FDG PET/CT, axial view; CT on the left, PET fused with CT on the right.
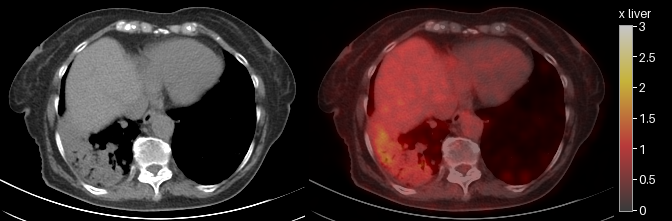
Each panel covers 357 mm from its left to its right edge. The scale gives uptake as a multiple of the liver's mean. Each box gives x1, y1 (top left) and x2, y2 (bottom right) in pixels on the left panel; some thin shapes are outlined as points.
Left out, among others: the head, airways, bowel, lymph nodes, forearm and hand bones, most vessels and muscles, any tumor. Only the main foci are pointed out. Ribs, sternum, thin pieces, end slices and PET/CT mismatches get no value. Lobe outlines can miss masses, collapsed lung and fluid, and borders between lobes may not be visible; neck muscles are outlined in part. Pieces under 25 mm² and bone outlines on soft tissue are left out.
Level of the lung bases and upper abdomen.
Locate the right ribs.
At x1=74 y1=42 x2=85 y2=52 and x1=59 y1=65 x2=66 y2=77 and x1=55 y1=97 x2=58 y2=110 and x1=56 y1=134 x2=64 y2=158 and x1=131 y1=166 x2=135 y2=175 and x1=83 y1=184 x2=106 y2=194.
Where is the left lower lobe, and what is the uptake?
At x1=168 y1=84 x2=255 y2=183; mean uptake 0.2 times the liver's.
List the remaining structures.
Aorta: x1=151 y1=114 x2=175 y2=139; mean uptake 0.7 times the liver's
Liver: x1=67 y1=38 x2=140 y2=131; here 1.0 times the whole liver's mean
Left ventricle: x1=191 y1=59 x2=215 y2=85
Right deep back muscles: x1=115 y1=183 x2=152 y2=198; mean uptake 0.5 times the liver's
Vertebrae (parts of two levels): x1=139 y1=161 x2=170 y2=177 and outline 170,174 170,178 165,179 158,185 156,193 150,183 139,180 139,178 155,178
Right ventricle: x1=141 y1=39 x2=209 y2=86; mean uptake 0.6 times the liver's
Left ribs: x1=212 y1=34 x2=219 y2=40 and x1=237 y1=54 x2=247 y2=65 and x1=251 y1=75 x2=257 y2=87 and x1=256 y1=108 x2=259 y2=120 and x1=241 y1=144 x2=253 y2=167 and x1=197 y1=186 x2=215 y2=191
Left upper lobe: x1=220 y1=52 x2=251 y2=85
Myocardium: x1=166 y1=52 x2=222 y2=107; mean uptake 0.5 times the liver's
Inferior vena cava: x1=122 y1=96 x2=148 y2=116; mean uptake 0.8 times the liver's
Left deep back muscles: x1=161 y1=182 x2=196 y2=196; mean uptake 0.3 times the liver's